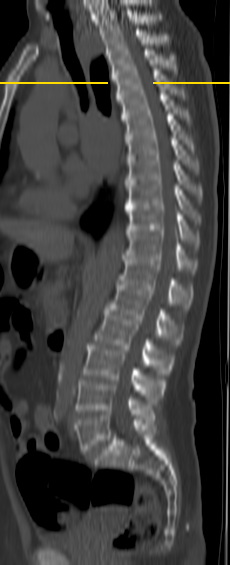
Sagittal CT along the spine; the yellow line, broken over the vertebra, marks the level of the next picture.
The line runs through the body of T4.
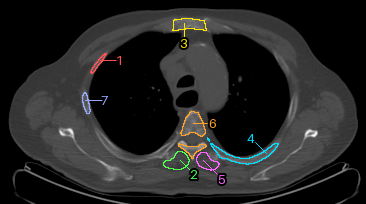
Axial CT, bone window.
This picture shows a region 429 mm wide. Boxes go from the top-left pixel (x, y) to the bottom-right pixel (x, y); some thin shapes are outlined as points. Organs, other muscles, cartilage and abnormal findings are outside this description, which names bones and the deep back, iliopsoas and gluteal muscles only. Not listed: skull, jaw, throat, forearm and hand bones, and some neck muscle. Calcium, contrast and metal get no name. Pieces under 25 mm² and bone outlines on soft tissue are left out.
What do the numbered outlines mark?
1: right 3rd rib
2: right deep back muscles
3: sternum
4: left 5th rib
5: left deep back muscles
6: T4 vertebra
7: right 4th rib
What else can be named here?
Part of T5: (166, 151) to (174, 159) and (209, 152) to (217, 159)
Left 3rd rib: (274, 53) to (288, 73)
Left 4th rib: (288, 97) to (296, 125)
Right 5th rib: outline (97, 131) (130, 159) (143, 158) (174, 139) (177, 132) (179, 131) (180, 135) (163, 156) (132, 162) (107, 149)
Left scapula: outline (307, 129) (314, 129) (317, 131) (317, 134) (314, 137) (307, 137) (299, 149) (292, 153) (284, 161) (272, 167) (267, 172) (268, 177) (266, 179) (251, 179) (251, 177) (259, 171) (282, 161) (295, 150) (301, 144) (304, 133)
Right scapula: outline (60, 127) (71, 127) (76, 142) (85, 152) (119, 166) (131, 177) (126, 178) (118, 174) (111, 180) (105, 180) (103, 166) (84, 153) (71, 137) (61, 135) (58, 130)